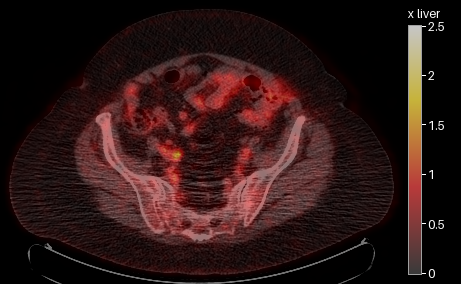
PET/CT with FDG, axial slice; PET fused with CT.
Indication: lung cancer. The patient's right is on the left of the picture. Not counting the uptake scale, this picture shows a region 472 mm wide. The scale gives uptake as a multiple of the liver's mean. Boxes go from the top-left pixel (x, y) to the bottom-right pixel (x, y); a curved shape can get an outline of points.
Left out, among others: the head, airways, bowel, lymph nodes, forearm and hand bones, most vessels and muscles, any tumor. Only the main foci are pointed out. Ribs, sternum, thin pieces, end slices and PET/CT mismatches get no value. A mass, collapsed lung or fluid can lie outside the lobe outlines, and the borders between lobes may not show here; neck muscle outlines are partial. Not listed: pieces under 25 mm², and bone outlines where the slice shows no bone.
Pelvic level.
On this slice:
- Left iliac artery: (238, 146) to (244, 153)
- Right iliac artery: (159, 147) to (165, 154)
- Left iliac vein: (237, 152) to (248, 164)
- Right iliac vein: (163, 152) to (173, 161)
- Right paraspinal muscles: (175, 234) to (187, 240)
- Left gluteus maximus: outline (314, 184) (321, 184) (322, 189) (311, 205) (266, 229) (247, 235) (274, 204); about 0.2 x liver
- Right gluteus maximus: (94, 192) to (144, 231); about 0.2 x liver
- Left gluteus medius: outline (318, 128) (325, 132) (329, 144) (329, 164) (325, 173) (270, 200) (270, 189) (304, 158) (312, 135); about 0.3 x liver
- Right gluteus medius: outline (80, 142) (131, 189) (135, 196) (134, 202) (128, 202) (114, 193) (90, 184) (80, 176) (75, 162) (75, 148); about 0.3 x liver
- Left gluteus minimus: (296, 123) to (313, 159)
- Right gluteus minimus: (93, 129) to (103, 160)
- Left iliopsoas muscle: outline (291, 118) (295, 118) (295, 125) (281, 157) (270, 167) (257, 168) (254, 157) (245, 150) (246, 142) (250, 138) (257, 138) (262, 152) (270, 149) (279, 140); about 0.3 x liver
- Right iliacus muscle: outline (115, 139) (129, 156) (148, 162) (148, 170) (145, 173) (134, 172) (123, 164) (114, 147); about 0.3 x liver
- Right psoas muscle: (146, 138) to (159, 156)
- Left iliac bone: outline (300, 116) (304, 117) (304, 121) (294, 157) (273, 179) (260, 209) (244, 225) (240, 199) (245, 180) (255, 172) (270, 168) (281, 158); about 0.5 x liver
- Right iliac bone: outline (103, 113) (110, 115) (113, 147) (123, 165) (136, 174) (158, 179) (161, 194) (156, 205) (161, 222) (159, 233) (152, 231) (145, 222) (132, 185) (105, 156) (102, 131) (95, 120); about 0.5 x liver
- Sacrum: outline (160, 180) (172, 188) (174, 201) (179, 207) (198, 215) (225, 208) (232, 189) (242, 182) (244, 183) (239, 194) (242, 216) (234, 224) (232, 233) (217, 233) (201, 240) (179, 232) (172, 233) (158, 207) (162, 195); about 0.5 x liver